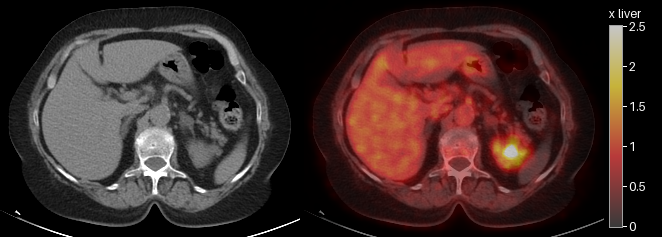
[18F]FDG PET/CT, axial slice; CT on the left, PET fused with CT on the right.
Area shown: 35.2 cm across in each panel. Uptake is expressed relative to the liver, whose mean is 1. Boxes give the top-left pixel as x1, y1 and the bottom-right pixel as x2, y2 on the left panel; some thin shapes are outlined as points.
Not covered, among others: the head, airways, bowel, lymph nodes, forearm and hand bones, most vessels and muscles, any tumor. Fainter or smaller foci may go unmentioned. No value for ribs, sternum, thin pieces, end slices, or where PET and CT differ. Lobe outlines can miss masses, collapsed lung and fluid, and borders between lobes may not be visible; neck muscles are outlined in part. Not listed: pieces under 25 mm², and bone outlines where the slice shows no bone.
The slice passes through the abdomen.
Outlined structures:
Left adrenal gland: x1=179 y1=112 x2=192 y2=131
Right adrenal gland: x1=120 y1=116 x2=133 y2=138
Left kidney: x1=188 y1=141 x2=220 y2=166
Liver: x1=42 y1=39 x2=179 y2=179; mean uptake on this slice 1.0 times the whole liver's mean
Pancreas: x1=211 y1=127 x2=227 y2=144 and x1=171 y1=86 x2=179 y2=90
Spleen: x1=214 y1=140 x2=246 y2=184
Stomach: x1=159 y1=53 x2=195 y2=88; mean uptake 0.8 times the liver's
Aorta: x1=150 y1=104 x2=169 y2=125; mean uptake 0.9 times the liver's
Inferior vena cava: x1=124 y1=103 x2=144 y2=115
Portal and splenic vein: x1=120 y1=91 x2=136 y2=99
Left deep back muscles: x1=161 y1=181 x2=210 y2=209; mean uptake 0.4 times the liver's
Right deep back muscles: x1=98 y1=180 x2=149 y2=206; mean uptake 0.4 times the liver's
Vertebra: outline 152,130 172,137 173,148 168,163 185,175 161,175 156,183 156,193 152,192 153,182 149,175 127,175 141,164 137,153 137,139 141,134; mean uptake 0.9 times the liver's
Right ribs: x1=57 y1=168 x2=76 y2=181 and x1=108 y1=184 x2=117 y2=189
Left ribs: x1=232 y1=167 x2=248 y2=181 and x1=194 y1=187 x2=205 y2=191
Increased uptake in or close to the left kidney lies at x1=199 y1=144 x2=214 y2=158; peak above 2.5 times the liver's mean, the top of the scale.